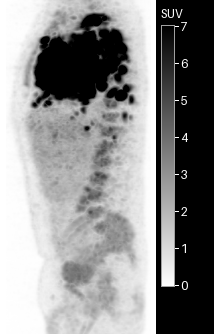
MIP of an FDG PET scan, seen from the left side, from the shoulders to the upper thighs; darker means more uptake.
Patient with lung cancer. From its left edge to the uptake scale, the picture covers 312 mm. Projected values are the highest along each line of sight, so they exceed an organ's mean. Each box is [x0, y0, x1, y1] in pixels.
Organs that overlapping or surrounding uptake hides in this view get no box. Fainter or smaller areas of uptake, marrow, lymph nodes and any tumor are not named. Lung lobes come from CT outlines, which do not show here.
[{"structure": "liver", "location": "[22, 105, 113, 208]", "uptake": "projected value about SUV 2.2"}, {"structure": "urinary bladder", "location": "[60, 260, 101, 292]", "uptake": "peak SUV 4.2 in this picture"}, {"structure": "kidney region", "location": "[70, 137, 114, 217]", "uptake": "peak SUV 5.4 in this picture"}]
An area of increased uptake lies at the level of the chest, covering [32, 12, 130, 108]; peak above SUV 7, the top of the scale. There is a focus of increased uptake at the level of the abdomen (peak above SUV 7, the top of the scale), at [83, 125, 89, 131]. A focus of increased uptake lies at the level of the chest, at [128, 93, 135, 105]; peak above SUV 7, the top of the scale. There is a focus of increased uptake at the level of the chest (peak SUV 6.6 in this picture), at [120, 110, 127, 123]. There is a focus of increased uptake at the level of the lower chest or upper abdomen (peak SUV 6.4 in this picture), at [79, 106, 88, 114].
There is also increased uptake at [111, 134, 116, 139] on this projection (peak SUV 6.0 in this picture).